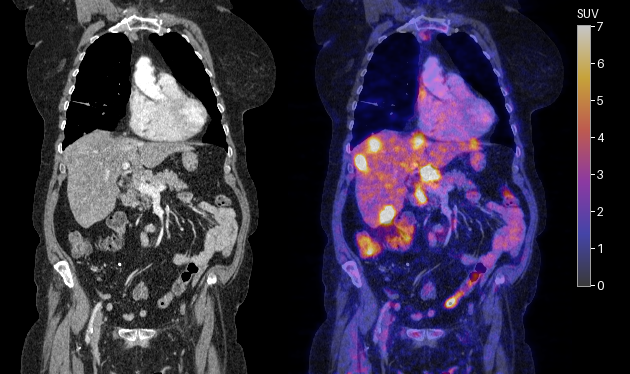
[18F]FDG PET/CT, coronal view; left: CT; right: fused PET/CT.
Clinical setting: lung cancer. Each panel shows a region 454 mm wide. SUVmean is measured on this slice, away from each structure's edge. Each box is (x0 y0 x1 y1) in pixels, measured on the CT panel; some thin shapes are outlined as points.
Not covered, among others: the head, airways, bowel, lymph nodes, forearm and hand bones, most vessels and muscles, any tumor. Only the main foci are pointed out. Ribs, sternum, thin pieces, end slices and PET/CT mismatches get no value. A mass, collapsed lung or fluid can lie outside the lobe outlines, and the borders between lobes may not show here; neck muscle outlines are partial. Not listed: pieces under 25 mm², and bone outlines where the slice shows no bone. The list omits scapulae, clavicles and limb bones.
The plane lies in the middle of the trunk.
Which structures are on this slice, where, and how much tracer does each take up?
Structures:
Liver: outline 98,129 106,130 113,137 123,137 120,140 122,147 126,151 129,150 130,154 138,145 138,140 141,142 173,142 174,146 176,142 180,142 179,146 182,149 189,149 190,146 192,149 179,150 168,154 160,163 152,167 142,161 133,164 137,160 132,159 130,161 132,157 126,151 115,161 107,161 105,159 104,162 106,164 111,164 118,172 121,172 115,179 118,192 114,206 108,214 108,209 104,203 95,203 90,209 87,220 87,224 90,225 83,227 74,218 69,206 67,195 68,170 66,165 75,175 78,176 81,173 83,169 80,166 79,156 82,155 87,161 90,157 93,159 94,156 92,154 97,148 96,142 92,137 85,134 and outline 78,139 76,141 76,145 73,151 70,151 65,155 65,162 63,158 65,148 69,144 72,144 75,140; SUVmean about 2.9 outside the focus
Left lower lobe: (203 114 226 150); SUVmean about 0.3
Right lower lobe: (62 102 118 147); SUVmean about 0.7
Right middle lobe: (71 84 129 116); SUVmean about 0.7
Left upper lobe: outline 168,33 178,34 192,48 193,53 207,74 207,80 219,113 211,116 203,102 177,80 171,67 149,36 156,34 158,37 162,37; SUVmean about 0.4
Right upper lobe: (74 33 131 89); SUVmean about 0.5
Pancreas: (149 170 186 190) and (138 192 151 209); SUVmean about 2.1
Stomach: (181 151 197 171); SUVmean about 3.0; within 1 cm of its outline or inside it: peak SUV 5.4 in this picture
Myocardium: (167 95 207 137); SUVmean about 2.1
Right atrium: (127 87 152 135); SUVmean about 2.7
Left ventricle: (182 103 202 129); SUVmean about 2.5
Right ventricle: (146 82 185 139); SUVmean about 2.6
Aorta: (134 57 160 98); SUVmean about 2.4
Right iliac or femoral artery: outline 99,302 100,307 95,313 91,332 87,341 85,339 87,325 90,322 93,308
Right iliac or femoral vein: (91 312 101 341)
Portal and splenic vein: (133 180 164 195) and (122 162 129 169) and (105 170 108 173); SUVmean about 2.6
Pulmonary artery: (158 73 174 83); SUVmean about 2.3
Left iliopsoas: (194 289 207 319)
Right iliopsoas: (69 282 89 331); SUVmean about 1.3
Left hip bone: (138 329 154 339) and (208 276 215 283); SUVmean about 1.9
Right hip bone: (54 261 72 286) and (118 328 136 341); SUVmean about 2.2
Sternum: (125 16 160 31)
Right ribs: (109 24 118 32) and (90 36 97 42) and (79 52 84 59) and (73 69 77 75) and (69 86 73 93) and (64 101 68 109) and (61 120 65 128) and (59 144 61 152) and (59 164 64 171)
Left ribs: (181 35 188 41) and (196 52 200 58) and (205 69 210 75) and (212 87 218 95) and (217 103 223 111) and (222 125 227 134) and (227 146 231 156)
There is a focus of increased uptake in the lower chest or upper abdomen, left of the midline, next to the myocardium and the right ventricle (peak SUV 5.6 in this picture), at (182 139 188 141). A focus of increased uptake lies in the liver, at (107 147 111 151); peak SUV 4.8 in this picture.
There is also increased uptake at (70 236 90 255) and (102 224 122 242) (brightest of these: peak over SUV 7, where the scale ends), outside the named organs. Uptake is also increased at (124 154 152 203), (66 135 95 174), (90 204 107 225) and (122 132 136 151) (brightest of these: peak over SUV 7, where the scale ends).